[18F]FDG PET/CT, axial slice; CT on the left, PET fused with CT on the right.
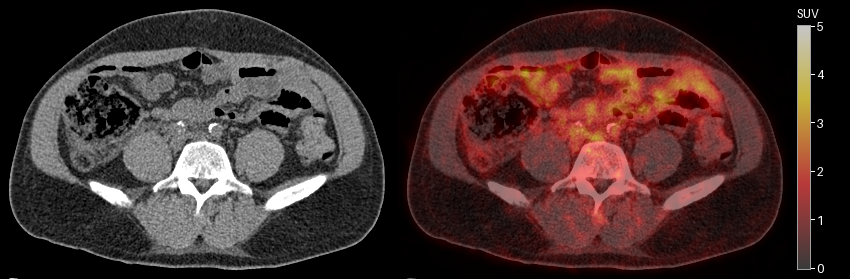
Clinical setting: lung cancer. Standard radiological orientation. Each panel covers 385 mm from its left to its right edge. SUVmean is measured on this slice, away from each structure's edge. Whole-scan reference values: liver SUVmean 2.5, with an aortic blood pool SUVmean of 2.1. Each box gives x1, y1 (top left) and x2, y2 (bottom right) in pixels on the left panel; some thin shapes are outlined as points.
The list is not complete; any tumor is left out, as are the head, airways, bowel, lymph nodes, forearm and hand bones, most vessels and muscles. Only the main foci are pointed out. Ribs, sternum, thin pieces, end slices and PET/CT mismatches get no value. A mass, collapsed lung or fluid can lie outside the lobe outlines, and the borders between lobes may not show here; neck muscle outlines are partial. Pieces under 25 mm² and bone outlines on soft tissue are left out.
Level of the iliac crests.
Left common iliac artery at x1=208 y1=123 x2=224 y2=136. Right iliac artery: x1=170 y1=120 x2=186 y2=133. The left iliac vein is at x1=188 y1=131 x2=207 y2=139. The right iliac vein is at x1=170 y1=134 x2=183 y2=150. The left paraspinal muscles are at x1=207 y1=200 x2=263 y2=247, mean SUV 0.9. Right paraspinal muscles x1=137 y1=194 x2=195 y2=247: mean SUV 0.8. Left psoas muscle, x1=234 y1=131 x2=281 y2=178, mean SUV 0.7. The right psoas muscle is at x1=123 y1=132 x2=172 y2=178, mean SUV 0.7. Left iliac bone, outline 321,174 326,175 323,184 307,196 275,210 264,207 276,192, mean SUV 0.9. Right iliac bone at x1=90 y1=182 x2=130 y2=205. The vertebra is at x1=154 y1=142 x2=250 y2=210, mean SUV 1.6.